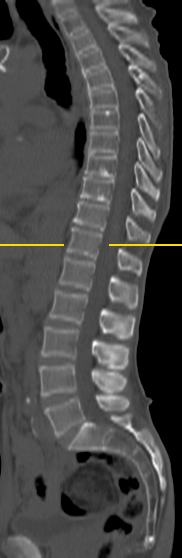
Sagittal CT along the spine; the yellow line, broken over the vertebra, marks the level of the next picture.
The line crosses the T12 vertebral body.
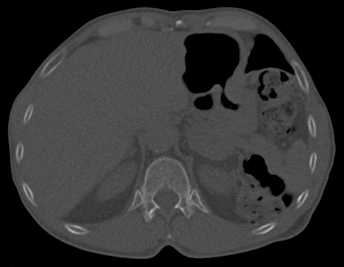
Axial CT, bone window.
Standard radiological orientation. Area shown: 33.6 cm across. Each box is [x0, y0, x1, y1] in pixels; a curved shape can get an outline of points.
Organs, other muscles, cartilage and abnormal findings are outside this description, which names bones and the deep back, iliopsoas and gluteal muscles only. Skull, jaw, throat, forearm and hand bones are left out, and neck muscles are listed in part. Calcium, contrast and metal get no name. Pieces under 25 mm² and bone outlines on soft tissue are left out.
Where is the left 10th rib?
At [297, 191, 306, 207].
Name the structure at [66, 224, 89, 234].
Right 11th rib.
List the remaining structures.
Right deep back muscles: [100, 215, 162, 246]
Left 8th rib: [309, 117, 316, 137]
T12 vertebra: [141, 158, 192, 222]
Left 7th rib: [293, 63, 308, 92]
Left 11th rib: [252, 223, 274, 233]
Right 9th rib: [16, 144, 23, 160]
Right 12th rib: [130, 190, 143, 208]
Right 10th rib: [24, 183, 35, 204]
Right 8th rib: [24, 106, 32, 123]
Left 12th rib: [189, 189, 207, 211]
Right 7th rib: [41, 57, 59, 76]
Left 9th rib: [309, 153, 316, 170]
Left deep back muscles: [175, 216, 242, 248]